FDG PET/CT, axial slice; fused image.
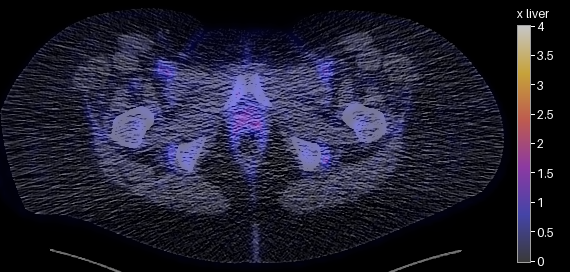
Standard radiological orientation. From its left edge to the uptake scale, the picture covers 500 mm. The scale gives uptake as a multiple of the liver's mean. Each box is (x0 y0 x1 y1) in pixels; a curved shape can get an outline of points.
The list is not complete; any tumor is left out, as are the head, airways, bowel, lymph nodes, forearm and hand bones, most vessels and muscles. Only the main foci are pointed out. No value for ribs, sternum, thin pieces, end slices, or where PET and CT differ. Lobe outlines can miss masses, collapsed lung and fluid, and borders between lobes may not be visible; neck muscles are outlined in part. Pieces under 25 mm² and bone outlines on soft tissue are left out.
Pelvis.
Left gluteus maximus (284 143 396 212): mean uptake 0.2 times the liver's. Right gluteus maximus (98 145 227 212): mean uptake 0.2 times the liver's. Left iliopsoas at (340 79 354 99). Right iliopsoas: (143 83 153 104). The left ischium is at (291 137 320 170), mean uptake 0.6 times the liver's. The left pubic body is at (249 73 271 110). The right ischium is at (175 137 205 172), mean uptake 0.6 times the liver's. Right pubic body at (224 74 247 109). The left femur is at (342 103 386 142), mean uptake 0.4 times the liver's. Right femur (110 106 154 147): mean uptake 0.4 times the liver's.